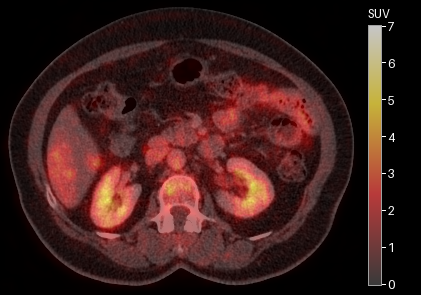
[18F]FDG PET/CT, transverse slice; fused image.
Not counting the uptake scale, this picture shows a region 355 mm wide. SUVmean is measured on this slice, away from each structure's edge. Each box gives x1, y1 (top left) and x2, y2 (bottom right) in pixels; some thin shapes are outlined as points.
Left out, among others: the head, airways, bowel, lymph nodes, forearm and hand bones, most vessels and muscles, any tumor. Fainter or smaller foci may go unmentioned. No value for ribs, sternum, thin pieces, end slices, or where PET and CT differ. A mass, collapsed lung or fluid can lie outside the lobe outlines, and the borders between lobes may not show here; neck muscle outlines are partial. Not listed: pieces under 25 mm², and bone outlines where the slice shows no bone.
The slice passes through the abdomen.
Structures:
Left kidney: x1=217 y1=157 x2=274 y2=218; SUVmean 3.0
Right kidney: x1=90 y1=166 x2=140 y2=227; SUVmean 3.3
Liver: x1=47 y1=105 x2=99 y2=207; SUVmean 1.7
Pancreas: x1=155 y1=123 x2=196 y2=145; SUVmean 1.5
Stomach: x1=169 y1=57 x2=206 y2=87; SUVmean 0.4
Aorta: x1=167 y1=149 x2=185 y2=168; SUVmean 2.5
Inferior vena cava: x1=146 y1=148 x2=165 y2=164
Left deep back muscles: x1=187 y1=225 x2=246 y2=265; SUVmean 0.8
Right deep back muscles: x1=110 y1=229 x2=174 y2=264; SUVmean 0.9
Left psoas: x1=204 y1=191 x2=213 y2=211
Right psoas: x1=149 y1=196 x2=156 y2=213
Vertebrae (parts of two levels): x1=152 y1=176 x2=213 y2=232 and x1=165 y1=221 x2=172 y2=230 and x1=185 y1=221 x2=192 y2=230; SUVmean 2.6
Right ribs: x1=46 y1=185 x2=56 y2=205 and x1=95 y1=231 x2=117 y2=236
Left rib: x1=250 y1=231 x2=271 y2=239
On PET there is increased uptake at x1=244 y1=181 x2=260 y2=205, in or next to the left kidney (peak SUV 5.2 in this picture). Increased uptake in or close to the right kidney lies at x1=99 y1=187 x2=111 y2=207; peak SUV 5.0 in this picture.